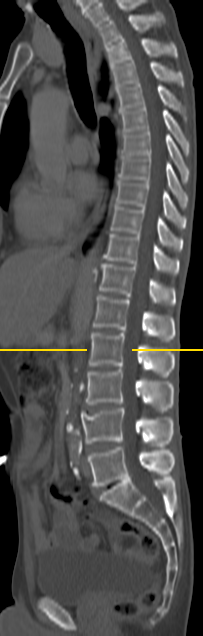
Sagittal CT along the spine; the yellow line, broken over the vertebra, marks the level of the next picture.
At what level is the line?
The slice is at L2.
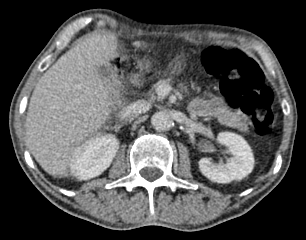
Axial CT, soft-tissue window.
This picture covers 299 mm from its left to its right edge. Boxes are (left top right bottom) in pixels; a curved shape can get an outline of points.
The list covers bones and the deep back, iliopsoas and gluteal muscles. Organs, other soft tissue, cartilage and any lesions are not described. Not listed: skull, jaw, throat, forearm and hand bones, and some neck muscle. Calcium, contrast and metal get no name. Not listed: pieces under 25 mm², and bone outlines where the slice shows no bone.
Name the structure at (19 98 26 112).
Right 10th rib.
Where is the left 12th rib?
At (241 188 252 195).
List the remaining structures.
Right psoas: (112 147 125 175)
Left 10th rib: (281 99 288 114)
Left 11th rib: (273 156 280 172)
Right 12th rib: (61 190 74 195)
Left psoas: (178 145 189 175)
Left deep back muscles: (156 190 223 221)
Right 9th rib: (38 56 49 70)
Right 11th rib: (24 151 32 166)
L2 vertebra: outline 146,135 160,136 168,141 172,151 171,174 197,187 176,186 174,191 168,184 153,187 152,212 149,192 142,184 135,184 129,191 123,184 106,187 130,174 130,150 136,139
Right deep back muscles: (81 192 148 221)